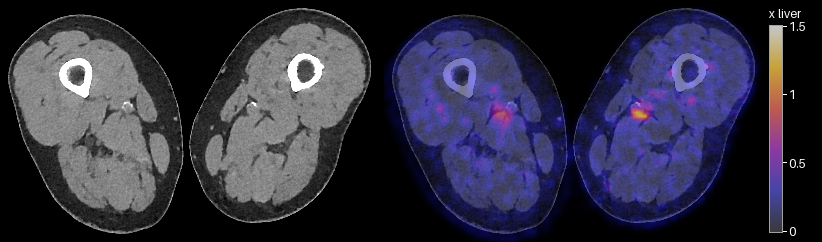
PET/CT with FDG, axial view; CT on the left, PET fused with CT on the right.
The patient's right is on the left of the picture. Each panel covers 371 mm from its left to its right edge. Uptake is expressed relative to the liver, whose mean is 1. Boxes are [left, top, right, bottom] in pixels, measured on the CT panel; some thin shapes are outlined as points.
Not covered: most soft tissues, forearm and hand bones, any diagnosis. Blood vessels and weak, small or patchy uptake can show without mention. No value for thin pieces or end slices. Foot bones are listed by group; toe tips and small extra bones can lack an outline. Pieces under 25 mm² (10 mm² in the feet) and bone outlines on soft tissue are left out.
Thigh level.
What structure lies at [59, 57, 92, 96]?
Right femur, mean uptake 0.2 times the liver's.
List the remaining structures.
Left femur: [288, 52, 322, 90]; mean uptake 0.2 times the liver's